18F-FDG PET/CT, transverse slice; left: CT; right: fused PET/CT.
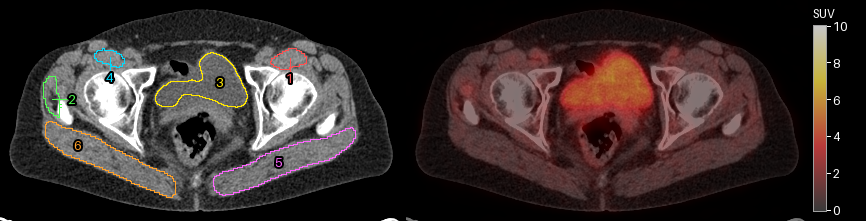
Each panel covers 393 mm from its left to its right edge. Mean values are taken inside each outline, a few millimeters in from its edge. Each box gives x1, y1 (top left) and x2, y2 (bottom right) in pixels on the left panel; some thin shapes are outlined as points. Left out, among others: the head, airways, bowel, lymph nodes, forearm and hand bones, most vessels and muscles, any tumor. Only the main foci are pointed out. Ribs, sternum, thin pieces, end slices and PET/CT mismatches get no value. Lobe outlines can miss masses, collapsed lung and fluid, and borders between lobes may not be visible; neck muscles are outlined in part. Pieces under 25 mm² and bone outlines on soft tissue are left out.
Pelvic level.
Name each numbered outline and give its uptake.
1: left iliopsoas, SUVmean 1.0
2: right gluteus medius, SUVmean 1.1
3: urinary bladder, peak SUV 5.9 in this picture
4: right iliopsoas, SUVmean 1.2
5: left gluteus maximus, SUVmean 0.9
6: right gluteus maximus, SUVmean 0.8
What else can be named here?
Left external iliac or femoral artery: x1=263 y1=47 x2=273 y2=55
Right external iliac or femoral artery: x1=123 y1=48 x2=133 y2=57
Left external iliac or femoral vein: x1=254 y1=51 x2=264 y2=63
Right external iliac or femoral vein: x1=133 y1=53 x2=141 y2=63
Left gluteus minimus: x1=325 y1=93 x2=329 y2=104
Right gluteus minimus: x1=60 y1=91 x2=65 y2=103
Left hip bone around the acetabulum: outline 245,65 278,71 278,78 265,85 262,103 270,111 296,119 292,126 280,130 258,149 253,149 260,129 256,88 246,80; SUVmean 1.3
Right hip bone around the acetabulum: outline 150,67 156,68 155,77 142,91 136,118 139,150 105,126 100,118 125,108 129,110 133,104 133,88 129,84 126,86 120,78 123,71; SUVmean 1.1
Left femur: x1=270 y1=72 x2=316 y2=120 and x1=319 y1=115 x2=333 y2=133; SUVmean 0.6
Right femur: x1=83 y1=71 x2=128 y2=118 and x1=58 y1=102 x2=70 y2=122; SUVmean 0.6